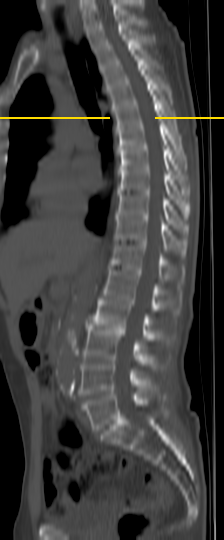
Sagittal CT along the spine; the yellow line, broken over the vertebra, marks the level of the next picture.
The slice is at T6.
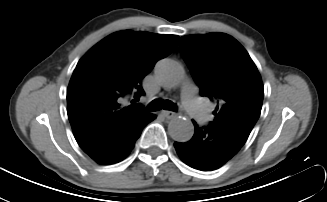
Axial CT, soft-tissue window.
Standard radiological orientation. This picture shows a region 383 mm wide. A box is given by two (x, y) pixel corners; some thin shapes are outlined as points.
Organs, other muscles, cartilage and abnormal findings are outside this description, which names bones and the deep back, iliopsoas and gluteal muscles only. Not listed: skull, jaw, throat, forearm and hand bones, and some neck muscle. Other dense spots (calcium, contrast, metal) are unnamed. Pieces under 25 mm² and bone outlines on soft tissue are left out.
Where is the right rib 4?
At (60, 87)-(65, 99).
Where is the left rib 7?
Outline (169, 149) (177, 160) (194, 170) (208, 173) (228, 166) (215, 177) (194, 176) (180, 169) (169, 156).
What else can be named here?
Left rib 4: (264, 83)-(270, 97)
Right scapula: outline (41, 114) (47, 116) (56, 144) (73, 158) (86, 172) (85, 174) (82, 174) (77, 165) (55, 145) (47, 126) (37, 120) (37, 117)
Right rib 6: (67, 131)-(80, 155)
Left paraspinal muscles: (159, 164)-(183, 181)
Left rib 6: (245, 128)-(257, 148)
Sternum: (157, 24)-(185, 34)
Left rib 3: (248, 51)-(261, 70)
Left scapula: outline (285, 108) (291, 110) (293, 114) (284, 121) (278, 136) (256, 160) (265, 143) (276, 134) (282, 121) (282, 112)
Left rib 5: (261, 105)-(268, 118)
T6: (140, 124)-(167, 149) and (138, 154)-(167, 169)
Right rib 3: (68, 58)-(77, 74)
Right paraspinal muscles: (126, 163)-(151, 179)
Right rib 5: (60, 107)-(66, 122)
Right rib 7: (105, 150)-(138, 171)